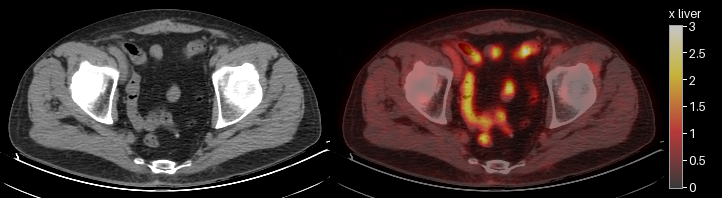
PET/CT with FDG, transverse slice; left: CT; right: fused PET/CT.
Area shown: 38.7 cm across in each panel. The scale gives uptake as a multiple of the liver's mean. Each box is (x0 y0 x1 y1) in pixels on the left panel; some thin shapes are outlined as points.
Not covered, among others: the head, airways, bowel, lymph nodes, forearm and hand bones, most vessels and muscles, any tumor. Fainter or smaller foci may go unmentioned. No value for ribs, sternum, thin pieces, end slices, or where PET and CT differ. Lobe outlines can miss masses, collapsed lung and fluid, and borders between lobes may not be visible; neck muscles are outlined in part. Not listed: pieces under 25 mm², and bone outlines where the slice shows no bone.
Pelvic level.
The left external iliac or femoral artery is at (218 46 228 55). Right external iliac or femoral artery: (109 47 123 57). Left external iliac or femoral vein at (209 54 218 65). Right external iliac or femoral vein at (117 56 127 80). Left gluteus maximus, outline 296,117 294,131 287,140 253,148 210,168 197,167 197,162 204,155 236,136, about 0.3 x liver. Right gluteus maximus, outline 35,116 59,122 116,145 131,160 134,168 126,168 84,151 54,147 38,141 33,134, about 0.3 x liver. Left gluteus medius (259 75 299 125): about 0.4 x liver. The right gluteus medius is at (28 70 58 119), about 0.5 x liver. Left gluteus minimus outline 277,68 282,76 274,99 258,116 245,120 261,100: about 0.3 x liver. Right gluteus minimus outline 57,70 61,72 66,89 82,114 66,106 56,96 53,81: about 0.4 x liver. Left iliopsoas muscle (219 44 269 65): about 0.4 x liver. Right iliopsoas muscle, (65 43 113 66), about 0.5 x liver. Left iliac bone and acetabulum (213 64 262 127): about 0.3 x liver. The right iliac bone and acetabulum are at (71 61 117 123), about 0.4 x liver. The sacrum is at (148 160 190 173) and (135 158 143 163), about 0.3 x liver.
There is also increased uptake at (187 47 195 55) and (147 136 152 141) (highest among them: up to 2.9 x liver), outside the named organs. Uptake is also increased at (131 76 136 115), (172 83 178 91), (160 49 164 55) and (139 53 144 59) (highest among them: up to 2.5 x liver).